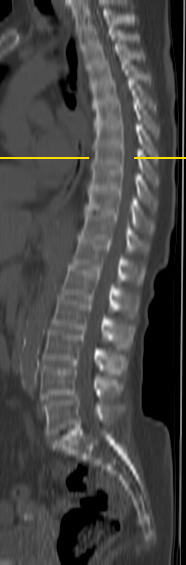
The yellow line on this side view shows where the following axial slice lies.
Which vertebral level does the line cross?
The line runs through the body of T8.
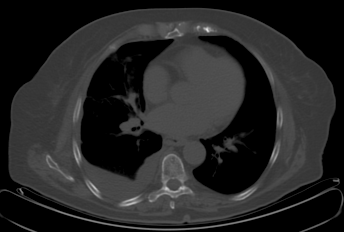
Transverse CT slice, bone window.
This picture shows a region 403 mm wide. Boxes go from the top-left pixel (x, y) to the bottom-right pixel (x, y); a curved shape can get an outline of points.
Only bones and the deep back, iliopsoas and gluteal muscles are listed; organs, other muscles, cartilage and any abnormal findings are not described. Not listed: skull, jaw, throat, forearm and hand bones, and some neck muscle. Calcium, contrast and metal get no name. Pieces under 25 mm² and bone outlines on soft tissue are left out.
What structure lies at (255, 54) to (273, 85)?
Left 5th rib.
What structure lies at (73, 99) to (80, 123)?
Right 5th rib.
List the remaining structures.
Sternum: (165, 26) to (181, 37)
Right 8th rib: (120, 195) to (142, 205)
Left 7th rib: (269, 142) to (279, 166)
Right deep back muscles: (140, 196) to (168, 211)
T8 vertebra: (148, 154) to (193, 201)
Left deep back muscles: (177, 197) to (212, 208)
Right 6th rib: (73, 142) to (81, 166)
Left 8th rib: (231, 187) to (255, 200)
Right scapula: (46, 155) to (73, 180)
Right 7th rib: (86, 180) to (101, 198)
Left 6th rib: (277, 109) to (281, 128)
Part of T7: (170, 201) to (173, 207)